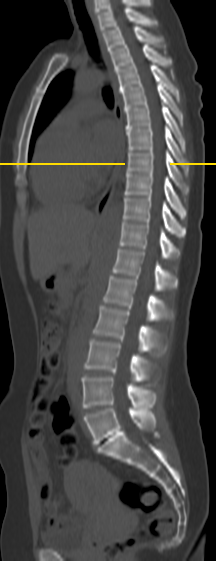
Sagittal CT along the spine; the yellow line, broken over the vertebra, marks the level of the next picture.
The slice is at T8.
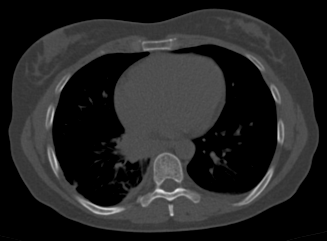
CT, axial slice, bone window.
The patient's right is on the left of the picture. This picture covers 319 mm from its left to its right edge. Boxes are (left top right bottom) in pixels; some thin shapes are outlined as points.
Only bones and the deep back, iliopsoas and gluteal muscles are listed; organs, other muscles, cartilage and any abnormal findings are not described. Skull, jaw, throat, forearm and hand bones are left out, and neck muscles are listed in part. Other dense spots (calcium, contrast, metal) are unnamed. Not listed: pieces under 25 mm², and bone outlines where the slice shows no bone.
[{"structure": "part of T7", "location": "(169 204 172 215)"}, {"structure": "T8 vertebra", "location": "outline 162,153 177,157 181,179 178,182 166,178 158,187 169,193 179,187 194,191 200,197 197,203 185,195 172,199 156,196 142,206 141,197 156,187 153,162"}, {"structure": "left 5th rib", "location": "(247 56 265 70)"}, {"structure": "left 6th rib", "location": "(270 85 280 104)"}, {"structure": "left 7th rib", "location": "(278 120 283 144)"}, {"structure": "left 8th rib", "location": "(233 168 272 204)"}, {"structure": "right 5th rib", "location": "(55 76 69 93)"}, {"structure": "right 6th rib", "location": "(45 105 54 129)"}, {"structure": "right 7th rib", "location": "(47 147 58 178)"}, {"structure": "right 8th rib", "location": "(76 197 125 213)"}, {"structure": "sternum", "location": "(141 39 172 50)"}, {"structure": "left deep back muscles", "location": "(175 199 212 218)"}, {"structure": "right deep back muscles", "location": "(130 199 166 219)"}]